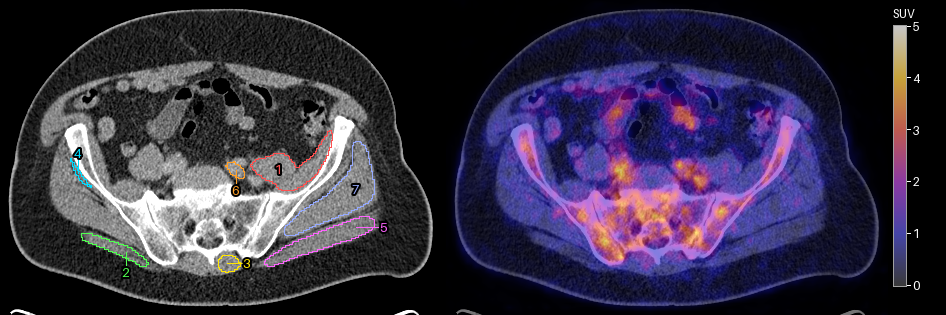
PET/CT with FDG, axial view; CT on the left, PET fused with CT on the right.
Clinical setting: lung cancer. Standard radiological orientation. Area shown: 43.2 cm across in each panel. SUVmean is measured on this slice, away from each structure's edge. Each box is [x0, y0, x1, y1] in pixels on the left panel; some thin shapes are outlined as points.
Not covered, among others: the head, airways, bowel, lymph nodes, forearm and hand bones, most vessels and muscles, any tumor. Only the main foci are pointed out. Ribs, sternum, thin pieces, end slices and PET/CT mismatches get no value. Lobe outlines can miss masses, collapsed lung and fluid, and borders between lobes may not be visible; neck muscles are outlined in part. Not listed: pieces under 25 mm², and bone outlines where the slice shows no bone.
Pelvis.
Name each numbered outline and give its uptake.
1: left iliopsoas, SUVmean about 1.1
2: right gluteus maximus, SUVmean about 0.6
3: left deep back muscles, SUVmean about 0.9
4: right gluteus minimus
5: left gluteus maximus, SUVmean about 0.7
6: left iliac vein
7: left gluteus medius, SUVmean about 0.9
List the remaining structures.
Left iliac artery: [250, 176, 263, 186]
Right iliac artery: [164, 159, 172, 174]
Right iliac vein: [167, 164, 178, 174]
Right deep back muscles: [181, 253, 206, 274]; SUVmean about 1.3
Right gluteus medius: outline 55,159 63,159 81,186 102,207 134,230 134,241 121,240 62,214 48,192 50,168; SUVmean about 0.9
Left gluteus minimus: outline 344,156 348,156 348,166 343,174 317,198 307,200 313,191 335,172
Right iliopsoas: [92, 145, 163, 198]; SUVmean about 1.0
Left ilium: outline 336,116 351,121 352,127 334,172 298,204 263,254 244,258 245,248 250,247 256,225 269,203 267,196 269,198 270,193 295,193 318,174 332,147; SUVmean about 2.3
Right ilium: outline 81,122 86,127 92,163 104,186 127,202 138,201 148,193 146,207 149,217 168,242 169,254 175,256 174,263 161,264 153,260 145,251 135,228 82,174 65,137 68,128; SUVmean about 2.4
Sacrum: [147, 184, 268, 264]; SUVmean about 2.5